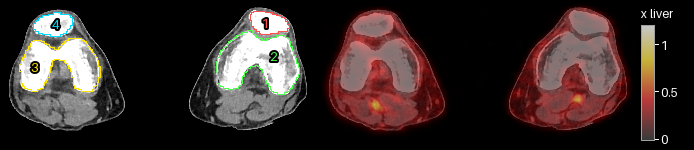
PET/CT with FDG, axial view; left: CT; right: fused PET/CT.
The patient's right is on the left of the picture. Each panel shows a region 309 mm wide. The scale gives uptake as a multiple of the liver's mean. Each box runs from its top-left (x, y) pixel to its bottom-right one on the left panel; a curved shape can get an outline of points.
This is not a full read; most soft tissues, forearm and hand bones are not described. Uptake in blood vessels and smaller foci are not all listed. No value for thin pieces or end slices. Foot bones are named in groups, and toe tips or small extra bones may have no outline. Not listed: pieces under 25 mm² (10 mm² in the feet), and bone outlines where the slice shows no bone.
Knee region.
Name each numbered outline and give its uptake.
1: left patella, mean uptake 0.1 times the liver's
2: left femur, mean uptake 0.1 times the liver's
3: right femur, mean uptake 0.1 times the liver's
4: right patella, mean uptake 0.1 times the liver's